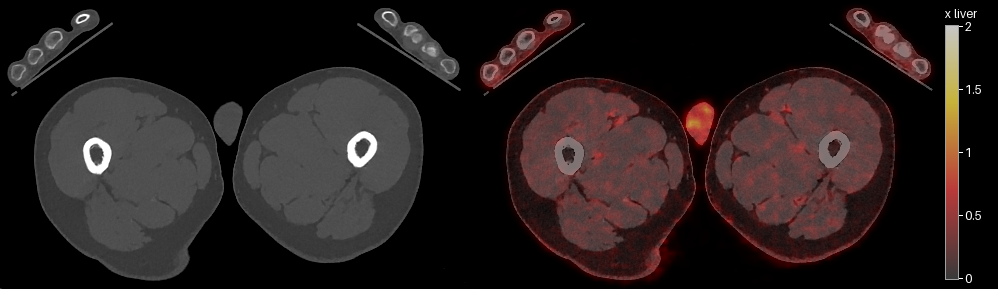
PET/CT with FDG, axial view (bone window); CT on the left, PET fused with CT on the right.
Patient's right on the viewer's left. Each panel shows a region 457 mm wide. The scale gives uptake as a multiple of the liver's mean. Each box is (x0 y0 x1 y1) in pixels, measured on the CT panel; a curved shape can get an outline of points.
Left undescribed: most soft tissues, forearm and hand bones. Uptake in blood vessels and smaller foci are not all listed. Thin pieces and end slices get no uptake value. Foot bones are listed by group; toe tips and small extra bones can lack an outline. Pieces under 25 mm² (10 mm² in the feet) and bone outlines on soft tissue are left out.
Thigh level.
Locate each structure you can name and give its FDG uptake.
The left gluteus maximus is at (329 190 368 227), about 0.2 x liver. The right gluteus maximus is at (91 199 140 244), about 0.2 x liver. The left femur is at (346 129 377 168), about 0.1 x liver. The right femur is at (82 135 112 174), about 0.1 x liver.